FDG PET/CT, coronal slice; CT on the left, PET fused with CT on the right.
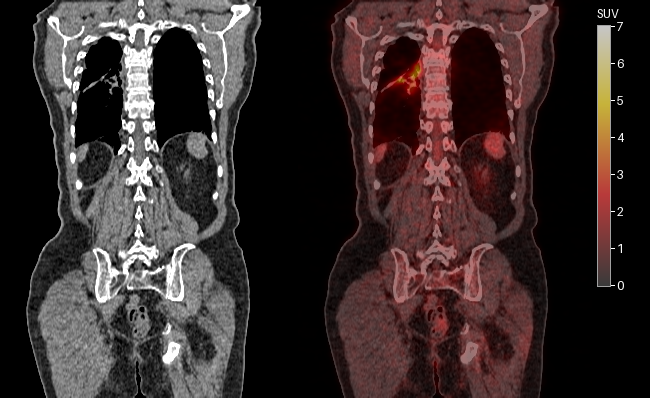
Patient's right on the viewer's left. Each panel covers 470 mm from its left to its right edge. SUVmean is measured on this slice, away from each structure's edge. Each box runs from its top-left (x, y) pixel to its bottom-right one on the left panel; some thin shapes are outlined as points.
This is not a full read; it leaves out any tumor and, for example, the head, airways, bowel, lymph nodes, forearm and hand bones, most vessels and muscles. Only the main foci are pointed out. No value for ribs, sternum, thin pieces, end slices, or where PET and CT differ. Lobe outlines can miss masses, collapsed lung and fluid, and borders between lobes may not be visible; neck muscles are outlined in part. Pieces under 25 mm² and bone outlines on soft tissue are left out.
The plane lies in the back part of the trunk.
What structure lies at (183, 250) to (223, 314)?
Left gluteus medius, SUVmean 0.7.
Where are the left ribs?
At (161, 23) to (173, 27) and (185, 24) to (196, 33) and (150, 36) to (158, 42) and (197, 43) to (205, 53) and (147, 47) to (151, 55) and (203, 60) to (210, 68) and (149, 60) to (150, 65) and (206, 75) to (212, 85) and (208, 90) to (212, 100) and (151, 101) to (152, 108) and (210, 111) to (214, 119) and (150, 122) to (154, 130) and (211, 133) to (215, 142) and (152, 141) to (157, 151) and (218, 167) to (221, 175) and (213, 193) to (217, 198).
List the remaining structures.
Left deep back muscles: (144, 186) to (177, 247) and (145, 0) to (163, 22); SUVmean 0.8
Left gluteus maximus: (190, 357) to (221, 397) and (204, 297) to (232, 339); SUVmean 0.7
Right ilium: (92, 248) to (111, 301); SUVmean 1.1
Left scapula: outline (234, 4) (237, 6) (247, 4) (248, 10) (222, 36) (225, 47) (226, 68) (223, 77) (221, 106) (218, 108) (216, 101) (221, 95) (221, 79) (225, 68) (222, 41) (215, 33) (206, 33) (202, 26) (204, 26) (205, 30) (210, 30) (211, 32) (213, 30) (214, 32) (223, 30) (230, 22) (232, 16) (231, 8); SUVmean 0.8
Left kidney: (182, 169) to (191, 179) and (178, 163) to (184, 170)
Right gluteus maximus: (42, 268) to (109, 397); SUVmean 0.6
Spleen: (185, 133) to (207, 159); SUVmean 2.0
Left hip bone: (162, 323) to (179, 363); SUVmean 0.8
Liver: (77, 145) to (88, 160)
Right upper lobe: (82, 38) to (121, 78); SUVmean 0.5
Right deep back muscles: (94, 175) to (133, 254) and (115, 2) to (137, 23); SUVmean 0.8
Left ilium: (168, 242) to (195, 299); SUVmean 1.2
Right lower lobe: (75, 84) to (121, 151) and (79, 75) to (97, 87) and (101, 71) to (108, 74); SUVmean 0.6
Left lower lobe: (153, 28) to (210, 145); SUVmean 0.5
Vertebrae (parts of 16 levels): (138, 0) to (142, 7) and (138, 9) to (143, 20) and (119, 19) to (161, 33) and (129, 32) to (133, 42) and (144, 32) to (149, 48) and (127, 49) to (148, 63) and (127, 64) to (147, 78) and (127, 77) to (149, 89) and (127, 92) to (151, 104) and (128, 105) to (149, 119) and (128, 122) to (135, 132) and (142, 122) to (149, 132) and (127, 137) to (132, 149) and (145, 137) to (151, 149) and (126, 158) to (151, 183) and (126, 176) to (130, 185) and (147, 176) to (151, 185) and (159, 180) to (162, 185) and (133, 186) to (146, 200) and (150, 199) to (152, 202) and (136, 207) to (142, 219) and (134, 225) to (143, 236) and (121, 240) to (153, 256); SUVmean 1.6
Right scapula: outline (50, 15) (56, 17) (58, 27) (62, 35) (67, 36) (68, 38) (70, 36) (76, 36) (83, 28) (80, 35) (78, 35) (77, 37) (69, 38) (66, 41) (63, 49) (64, 74) (71, 83) (69, 87) (64, 82) (62, 68) (62, 47) (64, 46) (64, 41) (48, 23)
Right ribs: (98, 23) to (116, 27) and (110, 34) to (125, 40) and (82, 36) to (93, 44) and (123, 45) to (128, 53) and (76, 53) to (83, 61) and (125, 58) to (126, 67) and (73, 68) to (81, 76) and (72, 83) to (77, 93) and (72, 103) to (74, 114) and (125, 103) to (126, 110) and (122, 120) to (126, 129) and (70, 126) to (73, 138) and (118, 145) to (125, 153) and (70, 152) to (73, 162) and (75, 180) to (80, 189)
Right gluteus medius: (82, 250) to (96, 284); SUVmean 0.8
Sacrum: (108, 255) to (170, 297) and (139, 255) to (151, 264); SUVmean 1.2
There is a focus of increased uptake in the chest, right of the midline, next to the right upper lobe (peak SUV 4.6 in this picture), at (112, 64) to (122, 80). A focus of increased uptake lies in the right lung field, in or next to the right lower lobe, at (98, 77) to (106, 82); peak SUV 4.1 in this picture.